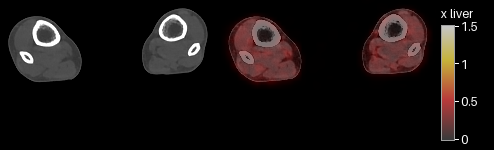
PET/CT with FDG, axial view (bone window); left: CT; right: fused PET/CT.
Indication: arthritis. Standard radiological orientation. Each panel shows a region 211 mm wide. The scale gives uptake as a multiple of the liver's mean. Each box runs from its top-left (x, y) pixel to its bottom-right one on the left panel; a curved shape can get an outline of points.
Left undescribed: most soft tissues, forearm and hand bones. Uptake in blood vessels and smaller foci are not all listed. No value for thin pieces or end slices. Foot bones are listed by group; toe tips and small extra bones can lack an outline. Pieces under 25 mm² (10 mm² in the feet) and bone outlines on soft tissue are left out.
The slice passes through the lower legs.
[{"structure": "left fibula", "location": "(187, 42) to (200, 55)"}, {"structure": "right fibula", "location": "(20, 50) to (33, 63)"}, {"structure": "left tibia", "location": "(160, 13) to (188, 41)", "uptake": "mean uptake 0.1 times the liver's"}, {"structure": "right tibia", "location": "(32, 19) to (60, 46)", "uptake": "mean uptake 0.1 times the liver's"}]